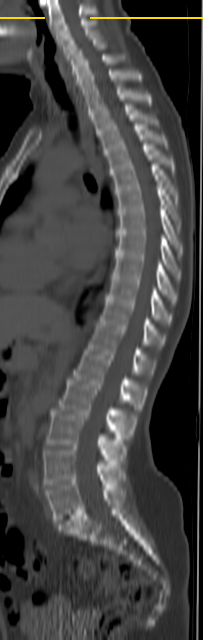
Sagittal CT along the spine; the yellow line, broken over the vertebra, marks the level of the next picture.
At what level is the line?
The line runs through the body of C2.
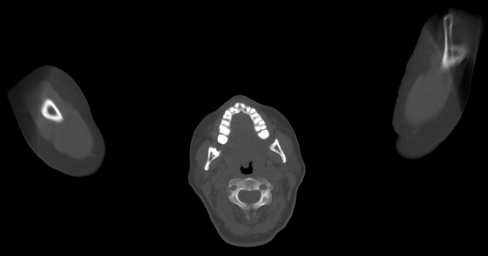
Transverse CT slice, bone window.
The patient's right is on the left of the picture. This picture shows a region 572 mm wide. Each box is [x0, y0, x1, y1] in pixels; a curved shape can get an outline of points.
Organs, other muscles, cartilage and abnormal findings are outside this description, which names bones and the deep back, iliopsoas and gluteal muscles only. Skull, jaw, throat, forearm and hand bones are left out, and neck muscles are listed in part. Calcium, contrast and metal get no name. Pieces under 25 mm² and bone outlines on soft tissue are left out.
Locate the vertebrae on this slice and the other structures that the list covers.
C2 vertebra at [228, 178, 272, 210]. The part of C3 is at [267, 195, 270, 202]. Left humerus: [442, 44, 460, 68]. Right humerus at [41, 98, 62, 122].